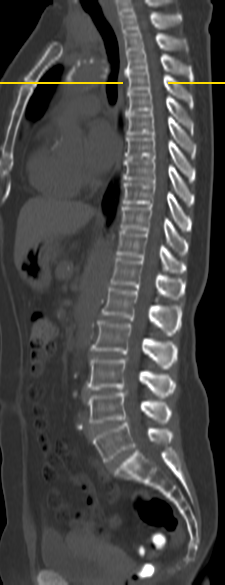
The yellow line on this side view shows where the following axial slice lies.
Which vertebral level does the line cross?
The line runs through the body of T4.
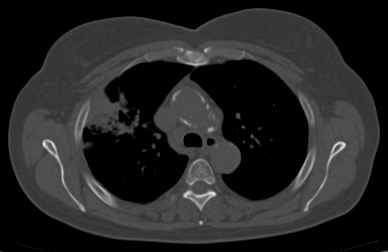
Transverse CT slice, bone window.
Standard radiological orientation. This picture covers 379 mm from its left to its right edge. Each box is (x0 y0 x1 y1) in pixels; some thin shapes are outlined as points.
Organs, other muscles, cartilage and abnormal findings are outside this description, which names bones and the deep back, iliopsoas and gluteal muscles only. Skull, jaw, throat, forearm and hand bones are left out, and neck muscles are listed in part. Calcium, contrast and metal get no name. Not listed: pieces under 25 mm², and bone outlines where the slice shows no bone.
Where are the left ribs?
At (239 51 253 58) and (299 93 313 126) and outline 311,150 315,151 312,166 300,186 293,190 294,179 299,174.
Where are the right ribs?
At (119 58 144 74) and (74 101 89 143) and outline 87,178 92,179 103,190 106,190 115,201 116,207 105,203 91,189.
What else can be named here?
Sternum: (178 49 208 66)
Right scapula: outline 45,139 49,139 55,144 63,166 65,184 84,207 84,210 64,187 59,163 42,144
Left deep back muscles: (205 199 239 220)
Left scapula: outline 338,141 344,142 345,146 331,159 322,187 304,211 306,203 317,191 325,176 326,163 331,148
Right deep back muscles: (164 201 196 221)
T4 vertebra: (187 159 213 184) and (182 190 216 209)